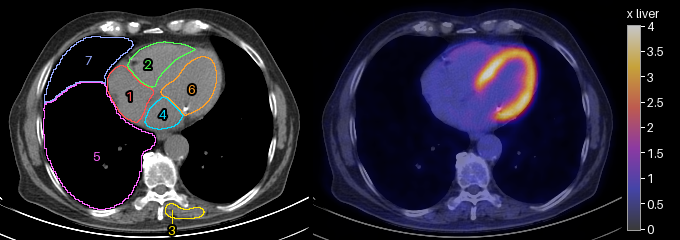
18F-FDG PET/CT, transverse slice; left: CT; right: fused PET/CT.
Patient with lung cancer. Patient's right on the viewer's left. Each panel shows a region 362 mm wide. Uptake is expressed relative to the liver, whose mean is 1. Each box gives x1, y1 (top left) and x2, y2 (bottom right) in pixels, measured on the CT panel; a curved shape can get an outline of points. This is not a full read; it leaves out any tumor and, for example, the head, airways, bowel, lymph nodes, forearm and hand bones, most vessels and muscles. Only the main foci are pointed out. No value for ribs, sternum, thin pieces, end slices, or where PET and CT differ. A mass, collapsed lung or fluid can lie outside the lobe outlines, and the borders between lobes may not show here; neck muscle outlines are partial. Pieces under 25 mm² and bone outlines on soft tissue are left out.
The slice passes through the chest.
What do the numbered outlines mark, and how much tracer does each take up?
1: right atrium, mean uptake 0.8 times the liver's
2: right ventricle, mean uptake 0.9 times the liver's
3: left deep back muscles, mean uptake 0.4 times the liver's
4: left atrium, mean uptake 0.9 times the liver's
5: right lower lobe, mean uptake 0.2 times the liver's
6: left ventricle, mean uptake 1.3 times the liver's
7: right middle lobe, mean uptake 0.1 times the liver's
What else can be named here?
Left lower lobe: x1=180 y1=72 x2=271 y2=201; mean uptake 0.2 times the liver's
Left upper lobe: x1=213 y1=37 x2=260 y2=93; mean uptake 0.2 times the liver's
Myocardium: outline 195,50 209,50 218,55 224,80 215,106 204,116 190,120 185,116 202,108 214,93 217,70 213,60 205,55 197,56 187,62 159,91 156,85 162,74 176,60; mean uptake 3.6 times the liver's
Aorta: x1=164 y1=135 x2=188 y2=159; mean uptake 0.7 times the liver's
Right deep back muscles: x1=122 y1=204 x2=156 y2=220; mean uptake 0.5 times the liver's
Sternum: x1=145 y1=28 x2=162 y2=32
Vertebrae (parts of two levels): x1=144 y1=156 x2=175 y2=188 and x1=134 y1=191 x2=187 y2=209 and x1=158 y1=207 x2=162 y2=218; mean uptake 0.7 times the liver's
Right ribs: x1=37 y1=63 x2=50 y2=94 and x1=37 y1=119 x2=42 y2=144 and x1=46 y1=165 x2=63 y2=194 and x1=91 y1=209 x2=117 y2=215
Left ribs: x1=244 y1=45 x2=263 y2=67 and x1=269 y1=94 x2=275 y2=116 and x1=268 y1=139 x2=275 y2=162 and outline 255,188 257,188 256,192 248,200 237,207 231,210 217,208 226,207 235,203